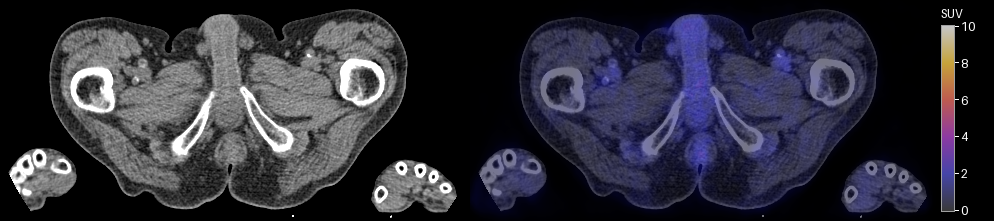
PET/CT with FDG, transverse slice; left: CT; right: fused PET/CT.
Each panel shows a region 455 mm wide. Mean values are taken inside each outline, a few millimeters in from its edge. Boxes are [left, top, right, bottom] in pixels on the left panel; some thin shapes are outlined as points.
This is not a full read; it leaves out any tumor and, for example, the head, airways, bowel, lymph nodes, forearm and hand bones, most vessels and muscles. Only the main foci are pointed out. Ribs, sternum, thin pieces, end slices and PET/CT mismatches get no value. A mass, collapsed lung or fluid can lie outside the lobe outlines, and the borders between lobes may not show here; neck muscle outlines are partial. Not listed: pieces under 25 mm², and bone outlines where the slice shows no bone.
Pelvic level.
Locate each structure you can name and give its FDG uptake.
The left gluteus maximus is at outline 357,111 367,116 367,124 342,160 319,177 297,186 284,186 286,165 313,150 341,119, SUVmean 0.6. The right gluteus maximus is at outline 90,122 103,122 116,128 143,158 174,173 176,183 164,186 130,177 92,135, SUVmean 0.5. The left iliopsoas is at [329, 62, 339, 75]. Left inferior pubic (ischiopubic) ramus and ischium, outline 241,87 250,91 267,118 290,131 293,136 290,149 274,151 260,134 247,110, SUVmean 0.7. Right inferior pubic (ischiopubic) ramus and ischium outline 211,91 214,95 199,137 186,154 175,154 172,142 191,126: SUVmean 0.7. Left femur [340, 57, 384, 105]: SUVmean 0.5. The right femur is at [70, 66, 114, 112], SUVmean 0.5.